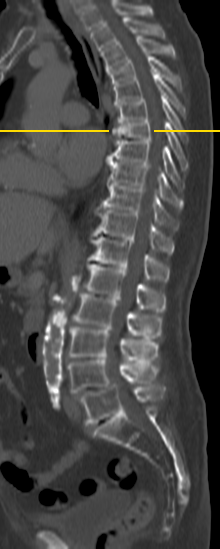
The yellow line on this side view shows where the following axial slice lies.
The line runs through the body of T7.
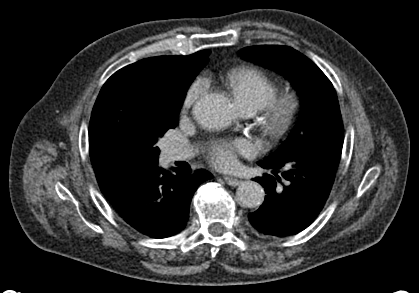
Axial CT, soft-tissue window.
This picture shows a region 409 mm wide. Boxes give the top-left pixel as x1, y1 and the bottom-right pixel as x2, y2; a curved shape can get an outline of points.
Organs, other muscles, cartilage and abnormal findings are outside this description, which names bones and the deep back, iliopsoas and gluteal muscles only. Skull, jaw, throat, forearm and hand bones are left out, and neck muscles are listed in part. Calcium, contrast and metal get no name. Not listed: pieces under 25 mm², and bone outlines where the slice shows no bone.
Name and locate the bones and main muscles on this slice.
| Structure | Location |
|---|---|
| part of T6 | x1=212 y1=246 x2=219 y2=256 |
| T7 | x1=181 y1=183 x2=246 y2=252 |
| left rib 5 | x1=313 y1=56 x2=342 y2=93 |
| left rib 6 | x1=341 y1=129 x2=352 y2=168 |
| left rib 7 | outline 332,205 334,205 331,213 316,233 297,244 283,245 316,222 318,217 |
| right rib 4 | x1=99 y1=59 x2=128 y2=84 |
| right rib 5 | x1=79 y1=125 x2=88 y2=159 |
| right rib 6 | x1=90 y1=189 x2=115 y2=225 |
| right rib 7 | outline 195,218 197,227 175,247 152,247 141,242 174,237 189,229 |
| sternum | x1=188 y1=31 x2=235 y2=51 |
| left scapula | x1=357 y1=167 x2=378 y2=196 |
| right scapula | outline 58,183 62,185 78,202 78,210 82,217 87,222 99,227 101,229 101,232 96,231 86,224 80,216 76,205 70,199 61,198 58,195 55,188 56,184 |
| left paraspinal muscles | x1=221 y1=246 x2=269 y2=264 |
| right paraspinal muscles | x1=166 y1=245 x2=208 y2=264 |